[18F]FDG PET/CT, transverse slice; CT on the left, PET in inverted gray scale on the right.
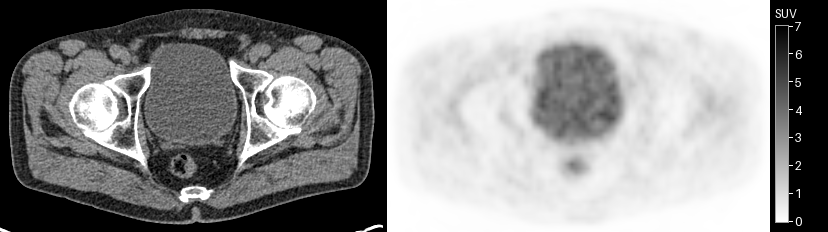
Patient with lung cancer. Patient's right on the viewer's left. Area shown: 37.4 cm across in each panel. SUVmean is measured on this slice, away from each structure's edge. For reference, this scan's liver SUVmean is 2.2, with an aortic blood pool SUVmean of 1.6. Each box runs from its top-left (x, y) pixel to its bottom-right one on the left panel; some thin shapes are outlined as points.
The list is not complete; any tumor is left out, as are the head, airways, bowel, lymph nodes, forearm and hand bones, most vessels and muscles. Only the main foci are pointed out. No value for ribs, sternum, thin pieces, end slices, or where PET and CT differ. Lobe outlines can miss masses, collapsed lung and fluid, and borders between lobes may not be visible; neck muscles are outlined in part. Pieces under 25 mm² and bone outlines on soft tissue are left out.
Pelvis.
Structures:
Urinary bladder: (146, 43) to (236, 142); peak SUV 5.0 in this picture
Left femoral artery: (260, 44) to (271, 55)
Right external iliac or femoral artery: (109, 46) to (120, 57)
Left external iliac or femoral vein: (247, 47) to (260, 61)
Right external iliac or femoral vein: (120, 50) to (131, 63)
Left gluteus maximus: (215, 141) to (354, 205); SUVmean 0.6
Right gluteus maximus: (29, 144) to (169, 208); SUVmean 0.6
Left gluteus medius: (321, 130) to (342, 145)
Right gluteus medius: (24, 84) to (55, 143); SUVmean 0.9
Left gluteus minimus: (309, 98) to (331, 132)
Right gluteus minimus: outline (49, 96) (52, 96) (57, 111) (79, 133) (80, 138) (66, 134) (50, 120) (46, 111)
Left iliopsoas: (264, 47) to (305, 71); SUVmean 0.8
Right iliopsoas: (76, 50) to (112, 74); SUVmean 0.9
Left hip bone around the acetabulum: outline (229, 61) (244, 69) (262, 70) (273, 76) (271, 86) (254, 96) (256, 111) (264, 118) (268, 115) (299, 129) (249, 155) (243, 162) (240, 156) (247, 137) (246, 102) (243, 92) (230, 77); SUVmean 0.9
Right hip bone around the acetabulum: (86, 67) to (151, 163); SUVmean 0.7
Sacrum: (180, 186) to (211, 202); SUVmean 0.4
Left femur: (264, 76) to (316, 128); SUVmean 0.5
Right femur: (69, 82) to (118, 131); SUVmean 0.5
Increased uptake in or close to the urinary bladder lies at (151, 86) to (164, 110), (181, 78) to (210, 131) and (204, 106) to (227, 122); highest among them: peak SUV 5.0 in this picture.